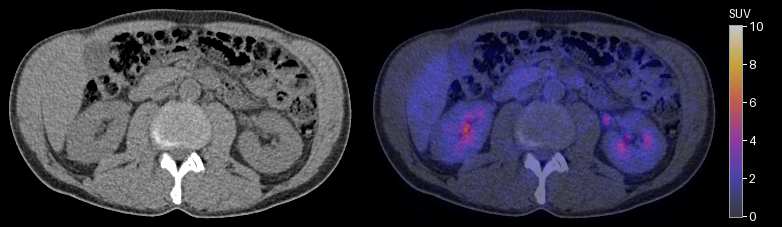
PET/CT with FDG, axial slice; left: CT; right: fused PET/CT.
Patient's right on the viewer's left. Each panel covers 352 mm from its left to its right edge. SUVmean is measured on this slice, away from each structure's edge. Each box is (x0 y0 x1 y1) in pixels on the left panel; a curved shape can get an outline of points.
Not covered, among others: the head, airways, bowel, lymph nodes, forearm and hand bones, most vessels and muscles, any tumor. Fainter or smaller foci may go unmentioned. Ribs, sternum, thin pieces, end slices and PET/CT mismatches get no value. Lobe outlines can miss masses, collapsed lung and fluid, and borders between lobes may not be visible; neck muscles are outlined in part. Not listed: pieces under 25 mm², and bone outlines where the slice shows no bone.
Abdominal level.
Gallbladder (84 40 108 75): mean SUV 1.4, similar to the liver. Left kidney (238 113 302 172): mean SUV 2.0, above the liver. The right kidney is at (68 102 127 163), mean SUV 2.2, above the liver. Liver (41 37 88 149) and (98 33 111 43): mean SUV 1.6. Aorta (178 79 200 99): mean SUV 1.6, similar to the liver. IVC at (152 87 173 99). The left paraspinal muscles are at (186 165 256 207), mean SUV 0.5. Right paraspinal muscles (95 164 170 206): mean SUV 0.6. Left psoas muscle, (208 104 233 153), mean SUV 0.8. The right psoas muscle is at (128 105 153 152), mean SUV 0.8. Vertebrae (parts of two levels) at (191 153 204 170) and outline 165,157 173,161 175,173 179,173 189,159 196,168 196,170 189,169 179,177 179,203 175,203 171,195 175,186 175,176 167,167 161,166.
On PET there is increased uptake at (98 123 106 139), in or next to the right kidney (SUV up to 5.9 here).